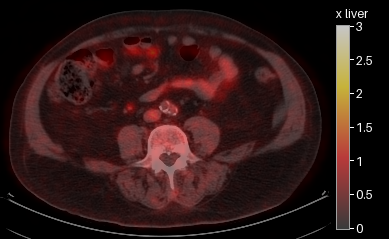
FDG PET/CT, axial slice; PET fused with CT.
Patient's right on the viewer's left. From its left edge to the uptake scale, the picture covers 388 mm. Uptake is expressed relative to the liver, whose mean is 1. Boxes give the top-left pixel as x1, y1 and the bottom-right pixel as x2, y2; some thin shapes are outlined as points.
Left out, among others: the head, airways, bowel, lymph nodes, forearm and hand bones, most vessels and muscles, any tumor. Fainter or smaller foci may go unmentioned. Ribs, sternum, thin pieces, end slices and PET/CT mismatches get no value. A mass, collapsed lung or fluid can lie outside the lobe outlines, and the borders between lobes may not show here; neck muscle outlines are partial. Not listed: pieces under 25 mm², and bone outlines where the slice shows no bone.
The slice passes through the abdomen.
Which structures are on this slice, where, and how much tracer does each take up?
The left common iliac artery is at x1=168 y1=106 x2=177 y2=115. Right common iliac artery: x1=161 y1=103 x2=168 y2=111. The IVC is at x1=144 y1=109 x2=159 y2=121. The left paraspinal muscles are at x1=177 y1=164 x2=225 y2=204, about 0.4 x liver. Right paraspinal muscles x1=117 y1=172 x2=168 y2=207: about 0.4 x liver. Left psoas muscle x1=187 y1=117 x2=217 y2=152: about 0.5 x liver. The right psoas muscle is at x1=120 y1=126 x2=142 y2=158, about 0.5 x liver. Vertebra, outline 163,125 177,127 184,134 190,152 199,159 193,162 187,160 185,165 172,172 172,187 164,169 133,165 146,156 151,132, about 0.8 x liver.